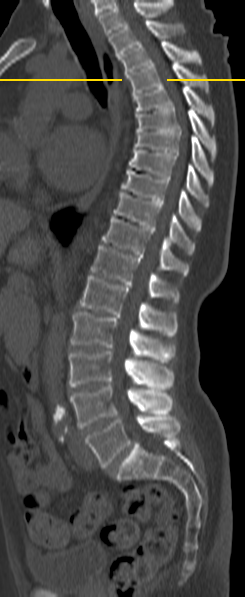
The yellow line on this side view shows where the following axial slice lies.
The line runs through the body of T4.
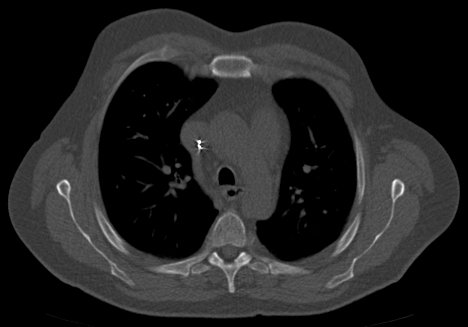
CT, axial slice, bone window.
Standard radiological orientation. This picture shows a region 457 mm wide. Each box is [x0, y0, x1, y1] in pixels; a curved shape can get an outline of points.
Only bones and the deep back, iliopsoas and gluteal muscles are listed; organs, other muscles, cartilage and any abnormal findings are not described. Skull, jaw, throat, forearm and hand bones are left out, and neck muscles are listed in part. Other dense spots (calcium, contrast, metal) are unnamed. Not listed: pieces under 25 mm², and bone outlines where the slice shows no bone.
The T4 vertebra is at [211, 211, 245, 246] and outline 246,257 250,259 234,273 233,292 229,292 229,282 225,271 209,260 233,263. The part of T5 is at [251, 262, 267, 272] and [191, 263, 208, 273] and [209, 253, 222, 261] and [235, 253, 248, 261]. Left 3rd rib at [355, 136, 364, 202]. Left 4th rib at outline 357,216 358,227 354,231 353,238 341,252 332,255 340,239 345,235. Left 5th rib: [262, 258, 304, 273]. The right 3rd rib is at outline 163,48 167,50 165,59 152,59 151,61 141,62 120,80 116,89 108,99 103,113 108,97 111,95 114,86 129,66 141,56 157,50 162,50. The right 4th rib is at outline 95,208 124,242 128,253 121,252 109,241 98,222. The right 5th rib is at outline 208,248 207,254 189,268 187,275 155,270 169,263 196,257. The sternum is at [209, 55, 253, 78]. Left scapula: outline 395,179 403,183 404,190 394,203 389,224 370,248 355,261 353,275 332,286 327,286 333,276 343,273 353,259 371,244 387,223 392,204 390,187. Right scapula: outline 64,179 71,187 70,201 76,222 93,244 132,280 132,284 111,272 108,260 79,230 67,201 56,187. The left deep back muscles are at [237, 268, 271, 289]. The right deep back muscles are at [188, 268, 225, 290].